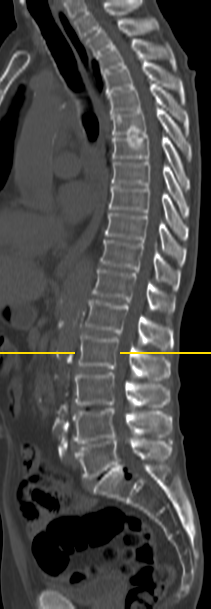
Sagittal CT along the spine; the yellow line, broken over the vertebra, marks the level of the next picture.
The line crosses the L2 vertebral body.
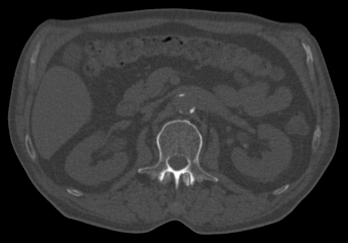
Axial CT, bone window.
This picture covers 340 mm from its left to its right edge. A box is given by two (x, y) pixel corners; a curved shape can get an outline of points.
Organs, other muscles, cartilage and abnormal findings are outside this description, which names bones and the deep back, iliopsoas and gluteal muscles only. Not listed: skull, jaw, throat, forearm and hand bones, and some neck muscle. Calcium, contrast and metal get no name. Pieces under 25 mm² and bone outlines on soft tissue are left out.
On this slice:
Part of L1: (184, 175)-(187, 184) and (165, 174)-(169, 181)
L2 vertebra: (138, 120)-(217, 188)
Left 11th rib: (312, 126)-(320, 147)
Left 12th rib: (273, 185)-(288, 193)
Right 11th rib: (25, 134)-(34, 157)
Right 12th rib: (67, 189)-(81, 194)
Left deep back muscles: (184, 183)-(260, 221)
Right deep back muscles: (90, 179)-(171, 219)
Left psoas: (205, 132)-(217, 167)
Right psoas: (138, 135)-(151, 162)